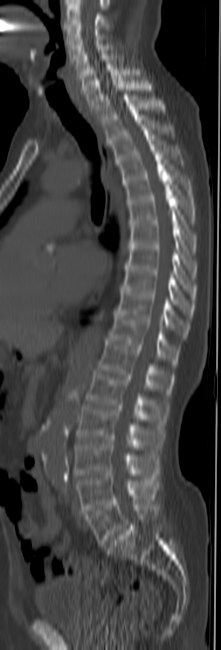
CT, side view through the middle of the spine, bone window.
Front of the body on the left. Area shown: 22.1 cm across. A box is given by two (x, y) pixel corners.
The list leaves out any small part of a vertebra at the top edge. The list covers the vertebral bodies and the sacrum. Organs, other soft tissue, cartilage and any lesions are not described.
C2: (63, 0)-(80, 29) (only partly shown). C3: (67, 25)-(81, 44). C4: (69, 45)-(83, 59). C5: (76, 60)-(89, 74). C6: (82, 73)-(96, 85). C7 at (85, 85)-(101, 104). The T1 vertebra is at (96, 103)-(113, 119). T2 at (105, 119)-(123, 139). T3: (113, 138)-(135, 156). T4: (119, 160)-(145, 179). T5 at (125, 180)-(151, 199). T6: (130, 205)-(156, 224). T7: (131, 223)-(158, 244). The T8 vertebra is at (129, 250)-(158, 269). T9: (124, 270)-(157, 294). T10 at (118, 295)-(153, 319). T11 at (111, 320)-(146, 344). The T12 vertebra is at (101, 345)-(135, 374). L1 at (88, 375)-(126, 404). L2 at (78, 409)-(117, 435). The L3 vertebra is at (75, 445)-(111, 474). L4: (77, 478)-(115, 509). The L5 vertebra is at (88, 505)-(122, 539). Sacrum and coccyx at (108, 525)-(186, 639).